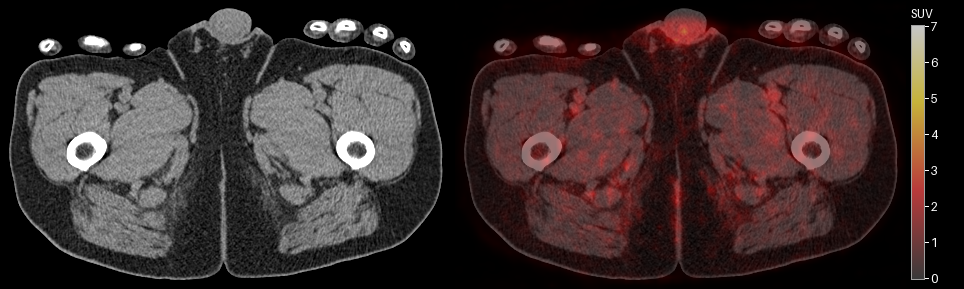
[18F]FDG PET/CT, transverse slice; CT on the left, PET fused with CT on the right.
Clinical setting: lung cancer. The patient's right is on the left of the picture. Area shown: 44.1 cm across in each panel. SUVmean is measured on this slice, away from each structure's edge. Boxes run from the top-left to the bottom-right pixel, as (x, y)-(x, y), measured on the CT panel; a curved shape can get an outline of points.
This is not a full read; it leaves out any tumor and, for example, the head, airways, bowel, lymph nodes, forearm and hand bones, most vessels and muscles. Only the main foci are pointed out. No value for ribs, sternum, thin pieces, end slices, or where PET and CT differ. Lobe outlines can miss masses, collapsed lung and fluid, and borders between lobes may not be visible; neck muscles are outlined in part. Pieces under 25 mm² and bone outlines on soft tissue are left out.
Upper thighs.
[{"structure": "left gluteus maximus", "location": "(291, 183)-(373, 245)", "uptake": "mean SUV 0.7"}, {"structure": "right gluteus maximus", "location": "(77, 188)-(164, 253)", "uptake": "mean SUV 0.7"}, {"structure": "left femur", "location": "(336, 131)-(374, 169)", "uptake": "mean SUV 1.0"}, {"structure": "right femur", "location": "(66, 132)-(106, 170)", "uptake": "mean SUV 0.9"}]